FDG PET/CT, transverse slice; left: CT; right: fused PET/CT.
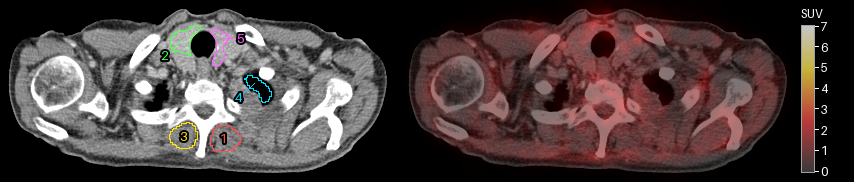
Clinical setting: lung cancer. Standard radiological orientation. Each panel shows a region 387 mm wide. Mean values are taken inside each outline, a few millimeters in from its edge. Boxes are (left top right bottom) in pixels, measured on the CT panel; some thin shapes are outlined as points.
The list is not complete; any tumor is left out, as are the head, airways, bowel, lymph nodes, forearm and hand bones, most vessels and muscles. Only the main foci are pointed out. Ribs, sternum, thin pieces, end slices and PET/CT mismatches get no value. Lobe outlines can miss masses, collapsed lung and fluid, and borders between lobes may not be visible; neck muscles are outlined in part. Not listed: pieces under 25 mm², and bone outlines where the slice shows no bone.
Lower neck and top of the chest.
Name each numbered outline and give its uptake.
1: left deep back muscles, SUVmean 0.8
2: right thyroid lobe, SUVmean 1.1
3: right deep back muscles, SUVmean 0.8
4: left upper lobe
5: left thyroid lobe
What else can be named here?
Right upper lobe: (158 89 163 97)
Left clavicle: (234 24 263 45); SUVmean 1.1
Right clavicle: (131 33 160 66); SUVmean 1.1
Right humerus: (31 56 83 112); SUVmean 0.4
Left scapula: outline 332,79 347,82 351,96 334,111 341,124 341,134 337,147 328,149 331,130 324,120 315,120 295,131 323,101; SUVmean 0.7
Right scapula: (74 94 108 118) and (36 118 67 139); SUVmean 0.7
Vertebrae (parts of two levels): (186 80 221 101) and outline 215,100 221,100 234,121 213,124 206,134 205,154 198,156 196,151 201,139 198,125 189,117 172,127 169,127 169,122 184,106 189,106 202,120 208,120 216,110 209,102; SUVmean 1.2
Right ribs: (136 82 151 93) and (132 106 177 124)
Left ribs: (259 69 272 79) and (281 89 297 110) and (225 98 238 111)